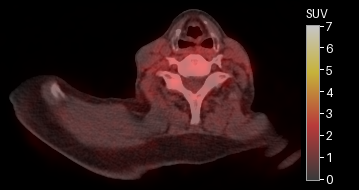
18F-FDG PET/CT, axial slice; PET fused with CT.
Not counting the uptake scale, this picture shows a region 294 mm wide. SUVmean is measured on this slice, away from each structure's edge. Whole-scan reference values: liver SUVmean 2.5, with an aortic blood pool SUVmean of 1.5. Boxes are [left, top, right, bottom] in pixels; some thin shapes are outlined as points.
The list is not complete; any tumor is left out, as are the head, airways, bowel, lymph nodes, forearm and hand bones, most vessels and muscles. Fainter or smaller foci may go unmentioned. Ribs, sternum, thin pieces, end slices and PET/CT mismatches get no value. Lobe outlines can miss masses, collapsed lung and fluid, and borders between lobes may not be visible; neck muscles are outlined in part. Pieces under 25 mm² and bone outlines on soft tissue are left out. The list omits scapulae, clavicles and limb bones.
The slice passes through the lower neck.
Left paraspinal muscles (part) [204, 108, 224, 130]: mean SUV 1.0. Right paraspinal muscles (part) [158, 100, 184, 129]: mean SUV 0.9. The cervical vertebrae (parts of two levels) are at [168, 54, 221, 75] and outline 159,71 177,74 181,84 191,93 197,93 211,74 229,76 204,94 198,122 191,122 193,114 187,97 180,90 167,87 164,77 158,75, mean SUV 2.0.